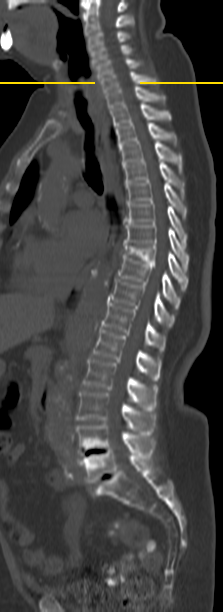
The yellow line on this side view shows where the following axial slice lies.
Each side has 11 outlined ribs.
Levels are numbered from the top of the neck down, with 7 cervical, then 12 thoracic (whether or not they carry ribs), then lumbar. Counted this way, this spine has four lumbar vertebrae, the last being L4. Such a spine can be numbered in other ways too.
The slice is at C6.
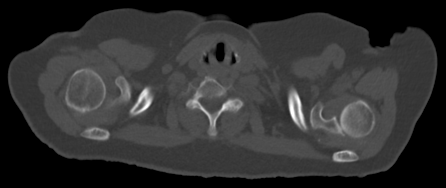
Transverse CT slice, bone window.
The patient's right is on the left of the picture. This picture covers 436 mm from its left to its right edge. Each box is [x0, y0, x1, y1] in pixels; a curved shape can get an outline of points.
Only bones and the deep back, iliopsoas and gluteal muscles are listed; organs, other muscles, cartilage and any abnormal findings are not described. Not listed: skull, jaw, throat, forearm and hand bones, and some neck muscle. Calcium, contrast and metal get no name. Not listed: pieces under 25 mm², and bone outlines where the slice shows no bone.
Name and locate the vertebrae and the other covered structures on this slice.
| Structure | Location |
|---|---|
| C6 vertebra | outline 205,77 216,80 223,87 230,87 219,96 200,96 197,99 200,106 211,114 223,105 236,110 223,110 217,116 214,135 208,132 209,117 197,107 186,106 186,102 194,98 195,90 189,90 187,95 181,93 188,90 189,84 199,87 |
| part of C7 | [223, 99, 242, 110] |
| left clavicle | [289, 90, 310, 131] |
| right clavicle | [128, 88, 151, 116] |
| left humerus | [337, 99, 375, 139] |
| right humerus | [65, 68, 106, 114] |
| left scapula | [309, 104, 342, 135] and [333, 149, 357, 161] |
| right scapula | [106, 77, 130, 109] and [82, 126, 108, 139] |
| left deep back muscles (part) | [220, 113, 244, 136] |
| right deep back muscles (part) | [178, 110, 205, 133] |